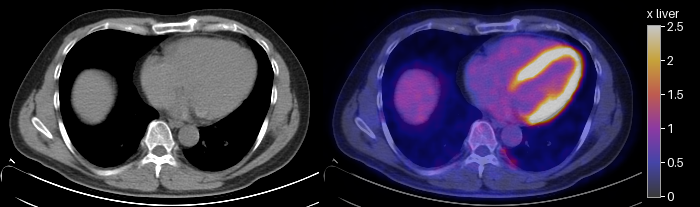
[18F]FDG PET/CT, axial slice; left: CT; right: fused PET/CT.
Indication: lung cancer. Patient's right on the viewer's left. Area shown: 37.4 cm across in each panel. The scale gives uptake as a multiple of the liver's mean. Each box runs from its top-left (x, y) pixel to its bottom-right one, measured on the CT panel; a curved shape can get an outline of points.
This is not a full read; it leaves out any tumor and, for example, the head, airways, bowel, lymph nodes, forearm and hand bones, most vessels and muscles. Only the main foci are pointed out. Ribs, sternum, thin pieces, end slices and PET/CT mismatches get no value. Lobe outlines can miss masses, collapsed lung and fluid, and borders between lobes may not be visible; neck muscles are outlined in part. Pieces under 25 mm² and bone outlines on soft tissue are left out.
Lower chest and upper abdomen.
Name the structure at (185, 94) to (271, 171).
Lower lobe of the left lung, about 0.4 x liver.
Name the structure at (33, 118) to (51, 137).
Right scapula.
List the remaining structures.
Heart muscle: outline (234, 47) (247, 50) (255, 60) (256, 76) (252, 88) (232, 113) (218, 120) (206, 120) (203, 114) (224, 109) (241, 92) (250, 72) (248, 59) (241, 53) (233, 53) (218, 61) (204, 76) (185, 83) (185, 79) (214, 54); peak above the display maximum of 2.5 x liver
Aorta: (178, 126) to (199, 146); about 0.7 x liver
Right ventricle: (166, 38) to (235, 79); about 0.8 x liver
Left ventricle: (185, 54) to (249, 113); about 1.1 x liver
Left ribs: (258, 41) to (268, 51) and (272, 61) to (277, 74) and (271, 88) to (276, 104) and (254, 120) to (267, 149)
Upper lobe of the left lung: (250, 40) to (272, 95)
Left atrium: (165, 92) to (202, 118); about 0.9 x liver
Right paraspinal muscles: (126, 164) to (153, 185); about 0.4 x liver
Middle lobe of the right lung: (63, 30) to (161, 84); about 0.3 x liver
Right atrium: (139, 55) to (181, 105); about 0.7 x liver
Sternum: (152, 22) to (192, 33)
Liver: (72, 69) to (113, 122); here 0.9 times the whole liver's mean
Vertebrae (parts of two levels): (145, 122) to (173, 151) and (140, 154) to (177, 165) and (156, 164) to (159, 172); about 0.7 x liver
Left paraspinal muscles: (162, 166) to (194, 186); about 0.4 x liver
Right ribs: (90, 26) to (102, 32) and (63, 42) to (73, 54) and (54, 65) to (60, 79) and (54, 93) to (58, 109) and (59, 123) to (71, 151)
Lower lobe of the right lung: (59, 67) to (157, 167); about 0.4 x liver